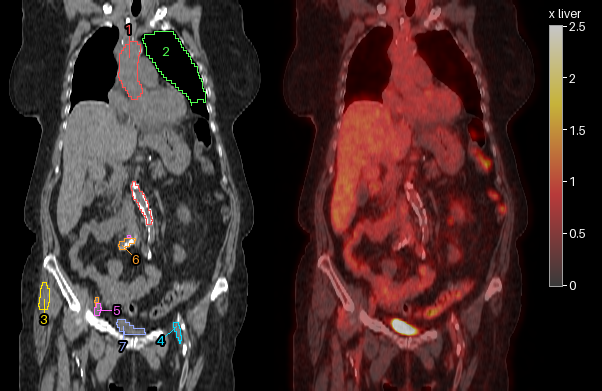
18F-FDG PET/CT, coronal view; left: CT; right: fused PET/CT.
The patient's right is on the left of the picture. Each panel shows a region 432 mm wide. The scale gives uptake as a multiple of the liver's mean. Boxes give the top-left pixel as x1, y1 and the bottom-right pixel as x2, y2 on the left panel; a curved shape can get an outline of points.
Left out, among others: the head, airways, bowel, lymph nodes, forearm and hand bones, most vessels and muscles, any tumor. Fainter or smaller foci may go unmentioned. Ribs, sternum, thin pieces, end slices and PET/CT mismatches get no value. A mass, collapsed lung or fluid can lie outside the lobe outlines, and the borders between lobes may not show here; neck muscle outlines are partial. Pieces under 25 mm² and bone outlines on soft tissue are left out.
The plane lies in the middle of the trunk.
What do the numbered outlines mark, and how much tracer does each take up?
1: aorta, mean uptake 0.8 times the liver's
2: left upper lobe, mean uptake 0.3 times the liver's
3: right gluteus medius, mean uptake 0.3 times the liver's
4: left external iliac or femoral vein
5: right iliac or femoral vein
6: right iliac or femoral artery
7: urinary bladder, peak above 2.5 times the liver's mean, the top of the scale
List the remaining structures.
Gallbladder: x1=82 y1=181 x2=93 y2=205; mean uptake 0.4 times the liver's
Left kidney: x1=178 y1=206 x2=190 y2=221
Liver: x1=56 y1=100 x2=137 y2=234; here 1.0 times the whole liver's mean
Left lower lobe: x1=192 y1=100 x2=208 y2=118
Right middle lobe: x1=71 y1=78 x2=113 y2=102; mean uptake 0.3 times the liver's
Right upper lobe: x1=72 y1=28 x2=118 y2=80; mean uptake 0.2 times the liver's
Pancreas: x1=106 y1=172 x2=127 y2=212 and x1=152 y1=163 x2=164 y2=180; mean uptake 0.7 times the liver's
Stomach: x1=144 y1=128 x2=190 y2=174; mean uptake 0.6 times the liver's
Left thyroid lobe: x1=140 y1=6 x2=147 y2=18
Right thyroid lobe: x1=127 y1=6 x2=130 y2=15
Myocardium: outline 153,88 174,88 175,91 180,91 186,103 186,115 181,121 177,121 176,124 152,124 146,118 141,106 147,106 157,119 177,119 182,112 181,100 178,96 175,96 174,93 160,93 159,96 149,96 149,91 152,91; mean uptake 0.8 times the liver's
Right atrium: x1=107 y1=84 x2=136 y2=121; mean uptake 0.8 times the liver's
Left ventricle: x1=141 y1=94 x2=181 y2=118; mean uptake 0.7 times the liver's
Right ventricle: x1=134 y1=106 x2=151 y2=124
Left iliac artery: x1=143 y1=228 x2=154 y2=255
Left external iliac or femoral artery: x1=178 y1=316 x2=189 y2=346
Inferior vena cava: x1=129 y1=222 x2=135 y2=227 and x1=125 y1=125 x2=131 y2=130
Portal and splenic vein: outline 103,156 105,160 115,160 116,163 120,163 124,171 116,171 116,169 113,168 112,165 109,165 108,162 101,162 and x1=149 y1=163 x2=155 y2=168
Pulmonary artery: x1=138 y1=59 x2=156 y2=87; mean uptake 0.7 times the liver's
Right gluteus minimus: x1=49 y1=275 x2=60 y2=309; mean uptake 0.3 times the liver's
Left iliopsoas: x1=188 y1=291 x2=207 y2=334; mean uptake 0.3 times the liver's
Right iliopsoas: outline 64,275 74,285 79,285 80,288 85,288 88,291 91,300 91,309 88,312 82,312 80,303 68,287 and x1=64 y1=325 x2=79 y2=340; mean uptake 0.3 times the liver's
Left pubic bone: x1=133 y1=332 x2=161 y2=349; mean uptake 0.5 times the liver's
Left ilium: x1=211 y1=278 x2=227 y2=299; mean uptake 0.5 times the liver's
Right ilium: outline 45,256 55,256 58,271 79,303 78,312 76,309 70,309 68,300 62,293 55,275 45,268; mean uptake 0.5 times the liver's
Right acetabulum and pubic bone: outline 86,313 91,313 96,319 107,322 124,338 130,338 131,346 124,346 113,334 109,334 108,331 100,331 99,327 89,324
Left clavicle: x1=151 y1=9 x2=165 y2=24
Right clavicle: x1=104 y1=6 x2=110 y2=15
Right femur: x1=77 y1=319 x2=79 y2=324
Right ribs: x1=105 y1=22 x2=111 y2=27 and x1=84 y1=38 x2=87 y2=43 and x1=70 y1=63 x2=74 y2=65 and x1=68 y1=75 x2=71 y2=80 and x1=67 y1=91 x2=70 y2=96 and x1=65 y1=103 x2=69 y2=112 and x1=63 y1=122 x2=66 y2=127 and x1=59 y1=141 x2=61 y2=149
Left ribs: x1=162 y1=22 x2=169 y2=30 and x1=180 y1=38 x2=183 y2=43 and x1=198 y1=63 x2=201 y2=71 and x1=202 y1=75 x2=206 y2=83 and x1=206 y1=88 x2=210 y2=96 and x1=207 y1=103 x2=211 y2=112 and x1=211 y1=122 x2=214 y2=130 and x1=219 y1=147 x2=221 y2=155 and x1=224 y1=175 x2=226 y2=180